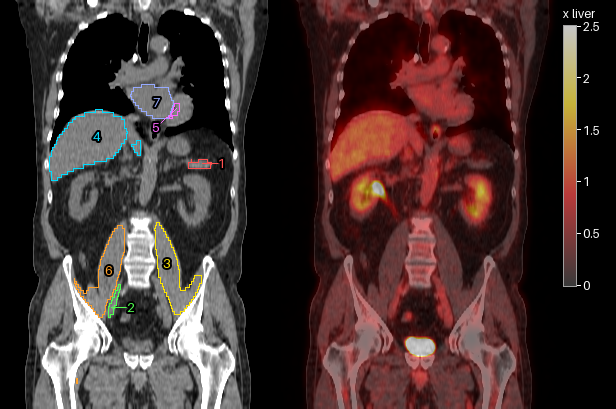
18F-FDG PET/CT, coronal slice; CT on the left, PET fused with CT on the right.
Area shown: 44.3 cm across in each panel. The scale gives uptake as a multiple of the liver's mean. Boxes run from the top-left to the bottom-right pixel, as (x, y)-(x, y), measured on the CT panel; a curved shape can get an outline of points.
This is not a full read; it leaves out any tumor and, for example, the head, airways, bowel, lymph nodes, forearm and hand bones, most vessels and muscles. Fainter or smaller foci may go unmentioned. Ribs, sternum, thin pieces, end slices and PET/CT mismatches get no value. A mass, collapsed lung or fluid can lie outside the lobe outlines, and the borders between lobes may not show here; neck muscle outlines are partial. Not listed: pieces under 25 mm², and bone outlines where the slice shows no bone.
The plane lies in the middle of the trunk.
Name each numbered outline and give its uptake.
1: pancreas, mean uptake 0.3 times the liver's
2: right iliac vein
3: left iliopsoas, mean uptake 0.3 times the liver's
4: liver, mean uptake on this slice 1.1 times the whole liver's mean
5: left ventricle
6: right iliopsoas, mean uptake 0.3 times the liver's
7: left atrium, mean uptake 0.8 times the liver's
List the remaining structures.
Left adrenal gland: (164, 159)-(175, 171)
Right adrenal gland: (120, 147)-(130, 161)
Urinary bladder: (122, 337)-(153, 352); peak above 2.5 times the liver's mean, the top of the scale
Left kidney: (177, 175)-(211, 224); mean uptake 1.2 times the liver's
Right kidney: (68, 169)-(96, 221); mean uptake 1.0 times the liver's
Left lower lobe: outline (199, 109) (227, 112) (233, 149) (214, 127) (207, 127) (206, 124) (199, 124) (198, 127) (188, 127) (187, 130) (181, 130) (180, 133) (165, 133) (167, 128) (176, 128) (177, 125) (184, 125) (185, 122) (190, 122) (195, 112) (198, 112); mean uptake 0.1 times the liver's
Right lower lobe: outline (70, 91) (94, 91) (95, 94) (115, 94) (116, 91) (121, 91) (123, 96) (131, 103) (133, 111) (128, 111) (127, 115) (120, 115) (119, 111) (111, 111) (110, 108) (87, 108) (86, 111) (78, 111) (77, 115) (71, 115) (61, 125) (61, 130) (55, 134) (54, 143) (51, 146) (51, 137) (60, 115) (62, 97) (64, 94) (69, 94); mean uptake 0.3 times the liver's
Right middle lobe: (62, 81)-(115, 93); mean uptake 0.2 times the liver's
Left upper lobe: (158, 12)-(225, 111); mean uptake 0.2 times the liver's
Right upper lobe: (64, 16)-(137, 83); mean uptake 0.2 times the liver's
Stomach: (167, 134)-(190, 155); mean uptake 0.7 times the liver's
Myocardium: (167, 94)-(193, 124)
Aorta: (139, 159)-(157, 205) and (151, 34)-(168, 52); mean uptake 0.8 times the liver's
Left iliac artery: (157, 306)-(159, 314)
Left iliac vein: outline (151, 275) (157, 278) (164, 293) (170, 312) (170, 324) (168, 327) (163, 324) (160, 300) (155, 284) (150, 280)
Inferior vena cava: (125, 116)-(138, 143)
Portal and splenic vein: (186, 159)-(190, 161)
Pulmonary artery: (117, 59)-(167, 83); mean uptake 0.7 times the liver's
Left gluteus medius: (209, 269)-(233, 339); mean uptake 0.3 times the liver's
Right gluteus medius: (37, 269)-(64, 349); mean uptake 0.4 times the liver's
Left gluteus minimus: (202, 293)-(217, 342); mean uptake 0.3 times the liver's
Right gluteus minimus: (54, 287)-(74, 342); mean uptake 0.4 times the liver's
Left ilium and acetabulum: outline (205, 256) (209, 256) (212, 259) (213, 268) (209, 272) (209, 277) (203, 290) (200, 315) (202, 330) (188, 330) (184, 336) (175, 340) (175, 352) (170, 352) (167, 342) (169, 334) (182, 312) (188, 308) (199, 292) (204, 277) (203, 259); mean uptake 0.4 times the liver's
Left pubic body: (140, 353)-(152, 367); mean uptake 0.4 times the liver's
Right ilium and acetabulum: outline (65, 256) (70, 256) (72, 283) (79, 296) (97, 315) (107, 333) (110, 334) (111, 349) (106, 349) (105, 352) (101, 352) (103, 346) (101, 339) (97, 339) (92, 333) (75, 330) (74, 325) (77, 321) (77, 315) (75, 314) (72, 293) (62, 264); mean uptake 0.4 times the liver's
Right pubic body: (124, 353)-(137, 367); mean uptake 0.5 times the liver's
Right clavicle: (88, 0)-(96, 5)
Left femur: (177, 331)-(233, 408); mean uptake 0.2 times the liver's
Right femur: (43, 331)-(99, 408); mean uptake 0.3 times the liver's
Vertebrae (parts of five levels): (138, 0)-(150, 8) and (138, 215)-(146, 218) and (128, 219)-(153, 239) and (125, 240)-(154, 261) and (125, 262)-(154, 286); mean uptake 0.6 times the liver's
Right ribs: (97, 12)-(106, 18) and (79, 22)-(87, 30) and (68, 41)-(73, 46) and (61, 53)-(66, 61) and (56, 72)-(61, 80) and (58, 91)-(62, 99) and (54, 109)-(58, 118) and (48, 131)-(51, 139) and (45, 159)-(47, 168) and (48, 190)-(51, 202)
Left ribs: (185, 9)-(193, 15) and (202, 19)-(209, 24) and (215, 31)-(220, 40) and (220, 44)-(225, 52) and (223, 59)-(228, 68) and (224, 78)-(228, 86) and (225, 100)-(229, 108) and (231, 122)-(234, 133) and (233, 150)-(236, 158) and (231, 187)-(233, 193)
Increased uptake in or close to the right kidney lies at (91, 181)-(102, 196); peak above 2.5 times the liver's mean, the top of the scale.